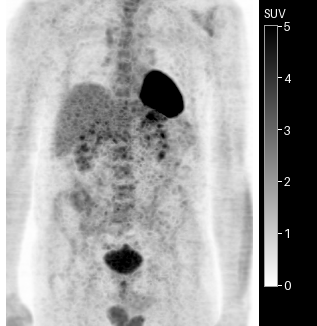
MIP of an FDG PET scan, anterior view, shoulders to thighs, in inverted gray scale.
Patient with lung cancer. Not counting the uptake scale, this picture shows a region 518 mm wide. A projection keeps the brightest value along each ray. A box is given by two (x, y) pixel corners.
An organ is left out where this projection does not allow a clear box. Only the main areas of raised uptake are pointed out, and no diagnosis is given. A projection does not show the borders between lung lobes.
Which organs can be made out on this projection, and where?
| Structure | Location | Uptake |
|---|---|---|
| heart | (106, 62)-(184, 119) | peak above SUV 5, the top of the scale |
| liver | (53, 82)-(151, 159) | projected value about SUV 2.6 |
| left kidney | (134, 112)-(171, 167) | peak above SUV 5, the top of the scale |
| right kidney | (70, 123)-(111, 176) | peak SUV 4.6 in this picture |
| urinary bladder | (102, 244)-(143, 276) | peak above SUV 5, the top of the scale |